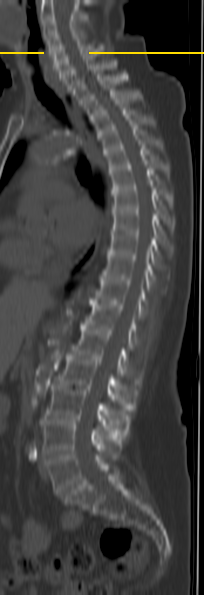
The yellow line on this side view shows where the following axial slice lies.
The line crosses the C5 vertebral body.
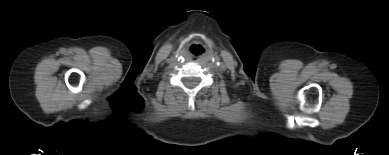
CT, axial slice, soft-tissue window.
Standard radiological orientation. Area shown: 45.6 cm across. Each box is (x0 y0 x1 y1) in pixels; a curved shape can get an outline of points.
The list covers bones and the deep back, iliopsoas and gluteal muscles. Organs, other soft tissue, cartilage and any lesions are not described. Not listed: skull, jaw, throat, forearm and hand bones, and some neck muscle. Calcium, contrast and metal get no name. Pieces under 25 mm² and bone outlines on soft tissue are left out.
[{"structure": "part of C4", "location": "(185 63 195 67)"}, {"structure": "C5", "location": "(170 65 211 95)"}, {"structure": "part of C6", "location": "(188 98 193 109)"}, {"structure": "left clavicle", "location": "(289 117 293 125)"}, {"structure": "left humerus", "location": "(299 83 321 113)"}, {"structure": "right humerus", "location": "(65 68 83 91)"}, {"structure": "left scapula", "location": "(295 112 316 125)"}, {"structure": "left paraspinal muscles (part)", "location": "(200 102 207 107)"}]